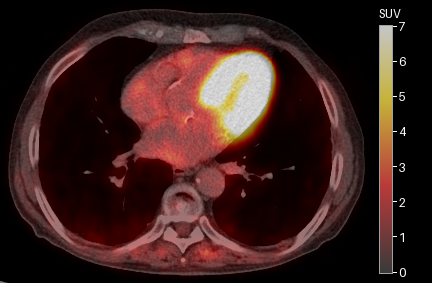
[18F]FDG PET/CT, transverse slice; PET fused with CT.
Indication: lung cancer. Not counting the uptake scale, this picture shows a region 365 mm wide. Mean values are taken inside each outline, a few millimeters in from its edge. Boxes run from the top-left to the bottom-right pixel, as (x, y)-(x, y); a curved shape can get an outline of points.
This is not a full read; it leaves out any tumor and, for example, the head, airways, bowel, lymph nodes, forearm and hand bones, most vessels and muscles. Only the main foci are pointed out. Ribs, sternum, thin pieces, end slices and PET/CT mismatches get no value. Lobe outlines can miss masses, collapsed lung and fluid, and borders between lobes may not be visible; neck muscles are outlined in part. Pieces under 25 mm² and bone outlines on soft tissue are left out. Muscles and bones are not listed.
Chest.
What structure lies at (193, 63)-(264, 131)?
Left ventricle, above the display maximum of SUV 7.
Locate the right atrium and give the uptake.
At (120, 68)-(164, 124); mean SUV 1.9.
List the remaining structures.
Heart muscle: outline (240, 55) (259, 55) (269, 61) (275, 72) (275, 88) (261, 119) (244, 133) (230, 136) (225, 133) (226, 129) (244, 120) (259, 104) (265, 90) (262, 69) (256, 63) (243, 63) (232, 72) (215, 96) (203, 96) (196, 89); above the display maximum of SUV 7
Right ventricle: (156, 46)-(239, 88); mean SUV 2.3
Lower lobe of the right lung: (40, 152)-(170, 245); mean SUV 0.6
Lower lobe of the left lung: (213, 134)-(330, 245); mean SUV 0.4
Upper lobe of the left lung: (233, 52)-(329, 150); mean SUV 0.4
Left atrium: (143, 118)-(222, 164); mean SUV 1.9
Aorta: (197, 168)-(224, 197) and (168, 97)-(185, 113); mean SUV 1.3
Middle lobe of the right lung: (40, 37)-(155, 156); mean SUV 0.3
Focal uptake in the left paraspinal muscles, at (202, 249)-(213, 256): SUV up to 2.9 here.